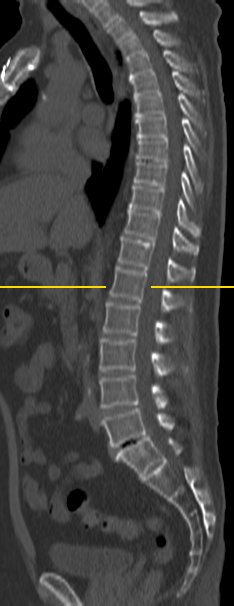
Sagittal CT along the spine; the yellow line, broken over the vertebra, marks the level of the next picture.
The line runs through the body of L1.
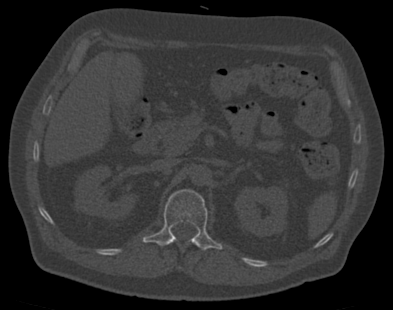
CT, axial slice, bone window.
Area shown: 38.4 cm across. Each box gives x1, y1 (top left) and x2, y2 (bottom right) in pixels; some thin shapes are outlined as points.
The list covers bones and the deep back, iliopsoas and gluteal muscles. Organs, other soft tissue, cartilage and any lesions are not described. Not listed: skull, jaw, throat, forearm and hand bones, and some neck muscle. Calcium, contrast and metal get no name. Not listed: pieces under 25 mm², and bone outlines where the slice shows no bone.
L1 vertebra: x1=143 y1=189 x2=222 y2=248. Left 9th rib at x1=354 y1=123 x2=360 y2=142. The left 10th rib is at x1=349 y1=169 x2=357 y2=187. Left 11th rib: x1=314 y1=232 x2=333 y2=247. The left 12th rib is at x1=243 y1=259 x2=267 y2=265. Right 9th rib: x1=43 y1=95 x2=51 y2=113. The right 10th rib is at x1=34 y1=140 x2=39 y2=159. Right 11th rib at x1=38 y1=206 x2=53 y2=222. Right 12th rib at x1=95 y1=249 x2=119 y2=255. The left deep back muscles are at x1=188 y1=251 x2=263 y2=282. Right deep back muscles at x1=91 y1=246 x2=174 y2=275.